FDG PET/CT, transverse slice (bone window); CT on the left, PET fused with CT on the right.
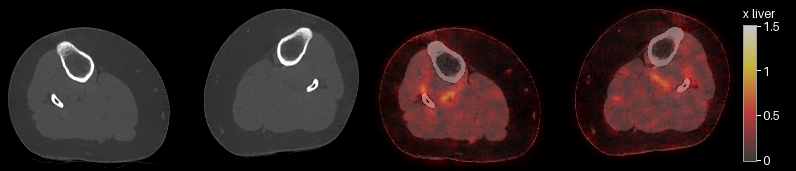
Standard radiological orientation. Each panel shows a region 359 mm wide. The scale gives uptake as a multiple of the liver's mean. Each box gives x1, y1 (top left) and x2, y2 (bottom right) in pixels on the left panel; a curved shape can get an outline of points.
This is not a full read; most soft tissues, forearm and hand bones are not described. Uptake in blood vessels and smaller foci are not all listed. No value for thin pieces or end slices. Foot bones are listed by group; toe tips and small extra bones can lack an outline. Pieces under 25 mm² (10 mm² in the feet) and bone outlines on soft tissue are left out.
The slice passes through the lower legs.
Left fibula: x1=306 y1=79 x2=318 y2=91. Right fibula: x1=51 y1=92 x2=63 y2=108. Left tibia, x1=277 y1=26 x2=311 y2=67, about 0.1 x liver. Right tibia, x1=56 y1=40 x2=93 y2=82, about 0.1 x liver.